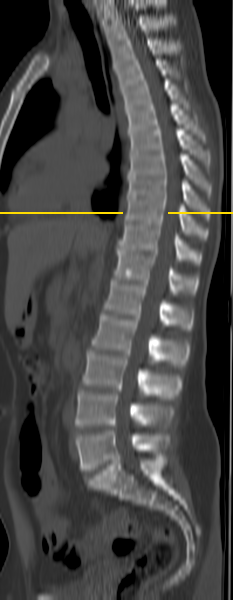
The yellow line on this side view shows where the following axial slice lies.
The line runs through the body of T10.
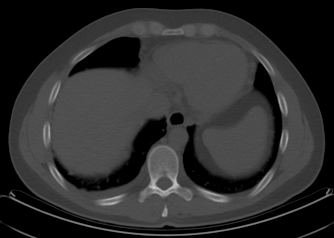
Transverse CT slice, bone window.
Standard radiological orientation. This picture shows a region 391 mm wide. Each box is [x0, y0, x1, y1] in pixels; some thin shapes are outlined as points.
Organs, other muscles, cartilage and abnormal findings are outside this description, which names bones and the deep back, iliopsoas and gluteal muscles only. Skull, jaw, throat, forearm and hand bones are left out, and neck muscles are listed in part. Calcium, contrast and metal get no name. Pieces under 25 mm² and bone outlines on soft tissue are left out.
Part of T9: [162, 208, 166, 216]. T10 vertebra at [139, 146, 192, 201]. The left 6th rib is at [255, 52, 274, 75]. Left 7th rib at [277, 93, 287, 115]. Left 8th rib: [280, 131, 287, 152]. Left 9th rib at [249, 170, 273, 196]. The left 10th rib is at [195, 187, 228, 202]. Right 6th rib: [72, 48, 92, 63]. Right 7th rib: [49, 81, 59, 103]. The right 8th rib is at [43, 123, 49, 147]. The right 9th rib is at [49, 166, 65, 188]. Right 10th rib at [96, 194, 126, 205]. Sternum: [164, 30, 179, 33]. The left deep back muscles are at [169, 197, 213, 216]. The right deep back muscles are at [118, 197, 161, 218].